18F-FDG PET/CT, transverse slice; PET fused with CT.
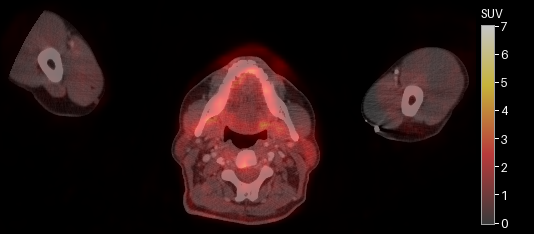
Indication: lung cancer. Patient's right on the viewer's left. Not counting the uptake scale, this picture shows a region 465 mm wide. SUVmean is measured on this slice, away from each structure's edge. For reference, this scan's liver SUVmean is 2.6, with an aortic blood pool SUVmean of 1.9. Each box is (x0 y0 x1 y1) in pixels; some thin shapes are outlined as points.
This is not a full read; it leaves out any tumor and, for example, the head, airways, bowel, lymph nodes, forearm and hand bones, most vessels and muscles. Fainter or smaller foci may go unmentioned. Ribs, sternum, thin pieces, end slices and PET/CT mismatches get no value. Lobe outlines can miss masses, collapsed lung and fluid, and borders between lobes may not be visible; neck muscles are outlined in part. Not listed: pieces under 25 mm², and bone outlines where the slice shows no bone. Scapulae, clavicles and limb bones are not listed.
Level of the upper cervical spine.
Cervical vertebra at (237 150 255 167) and (268 153 273 160) and (217 158 223 164) and outline 264,167 269,167 272,174 261,182 253,200 247,197 236,200 236,185 222,178 224,171 232,171 239,181 250,184 259,177.